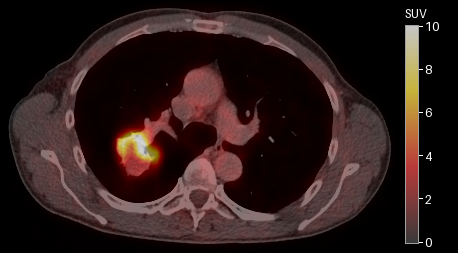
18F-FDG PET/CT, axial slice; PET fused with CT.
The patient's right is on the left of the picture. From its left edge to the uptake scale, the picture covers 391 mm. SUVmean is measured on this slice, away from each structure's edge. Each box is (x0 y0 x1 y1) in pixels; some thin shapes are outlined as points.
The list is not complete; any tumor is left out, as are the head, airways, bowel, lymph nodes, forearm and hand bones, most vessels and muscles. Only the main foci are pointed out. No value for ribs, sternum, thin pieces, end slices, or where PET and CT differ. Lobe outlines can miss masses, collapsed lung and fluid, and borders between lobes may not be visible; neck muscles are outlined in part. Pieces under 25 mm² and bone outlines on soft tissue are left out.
The slice passes through the chest.
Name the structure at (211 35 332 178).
Left upper lobe, SUVmean 0.3.
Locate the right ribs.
At (117 26 149 44) and (71 69 85 93) and (66 111 73 128) and (74 146 85 171) and outline 179,179 182,192 152,212 114,207 100,193 109,192 111,196 130,203 152,202 168,194.
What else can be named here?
Right deep back muscles: (156 211 190 231); SUVmean 0.9
Left ribs: (265 37 295 56) and (325 83 338 111) and (328 140 336 162) and (300 182 319 207) and outline 219,185 222,186 225,195 240,207 273,216 272,218 240,217 216,197
Right scapula: outline 43,150 54,153 62,169 65,184 83,206 90,212 100,215 105,220 104,223 83,208 64,187 59,168 41,154
Right lower lobe: outline 193,146 204,148 187,163 173,187 164,195 150,201 128,201 117,196 133,196 156,188 179,167
Sternum: (192 20 223 33)
Left lower lobe: (225 162 312 211) and (223 143 238 153); SUVmean 0.4
Pulmonary artery: (217 102 236 136); SUVmean 1.9
Vertebrae (parts of two levels): (185 159 215 184) and outline 191,186 195,186 195,188 191,188 187,196 192,203 190,207 183,205 170,213 162,213 165,206 182,197 185,189 189,189 and (203 194 232 218) and (191 211 204 225)
Right upper lobe: (74 32 216 195) and (170 119 179 131); SUVmean 0.4
Left scapula: outline 351,163 357,164 358,167 343,179 333,201 320,214 299,228 305,220 313,217 331,199 345,167
Left deep back muscles: (200 214 238 233); SUVmean 0.8
Aorta: (183 69 219 105) and (214 151 241 181); SUVmean 1.6
There is a focus of increased uptake in the right lung field, in or next to the right upper lobe (peak above SUV 10, the top of the scale), at (115 127 161 167).